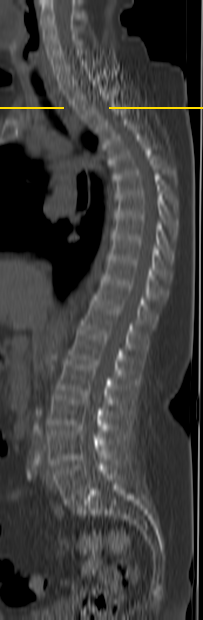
The yellow line on this side view shows where the following axial slice lies.
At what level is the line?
The line runs through the body of T1.
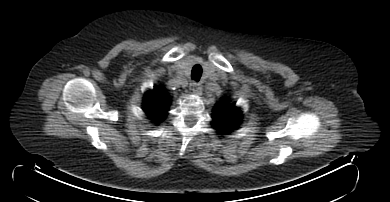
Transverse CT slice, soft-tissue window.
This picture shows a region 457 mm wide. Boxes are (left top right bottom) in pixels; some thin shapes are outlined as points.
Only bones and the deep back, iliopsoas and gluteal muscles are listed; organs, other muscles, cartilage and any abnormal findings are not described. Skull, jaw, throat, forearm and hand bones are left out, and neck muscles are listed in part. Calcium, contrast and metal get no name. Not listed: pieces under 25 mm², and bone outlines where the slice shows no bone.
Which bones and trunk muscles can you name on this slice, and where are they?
T1 vertebra at (179 95 204 115). Part of T2 at outline 179,113 183,114 183,124 188,129 197,123 200,116 212,130 211,132 198,130 190,135 181,154 183,135 172,122. The part of T3 is at (163 132 168 136). The left 1st rib is at (236 98 247 112). Left 2nd rib at (233 128 247 137). Right 1st rib: (142 77 152 91) and (177 99 182 104). Right 2nd rib: (133 106 143 117) and (170 109 176 114). The right 3rd rib is at (147 126 167 135). The left clavicle is at (212 55 232 72). Right clavicle: (163 48 183 61). The left humerus is at (295 113 319 138). The right humerus is at (63 78 96 115). The left scapula is at (267 118 298 163). Right scapula at (84 102 117 120) and (87 127 104 147). Left deep back muscles at (188 134 211 157). The right deep back muscles are at (158 130 180 156).